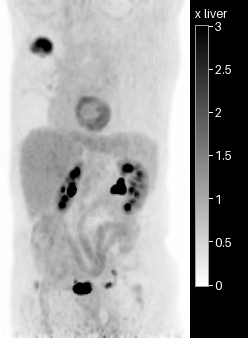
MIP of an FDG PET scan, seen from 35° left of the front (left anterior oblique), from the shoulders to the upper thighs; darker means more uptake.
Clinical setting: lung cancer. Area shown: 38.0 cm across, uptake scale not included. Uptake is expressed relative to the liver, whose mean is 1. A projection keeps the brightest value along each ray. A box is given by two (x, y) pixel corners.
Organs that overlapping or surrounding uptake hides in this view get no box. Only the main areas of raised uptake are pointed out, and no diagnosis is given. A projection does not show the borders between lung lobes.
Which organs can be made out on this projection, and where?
The heart is at (45, 82)-(111, 133), peak uptake 1.9 times the liver's mean. Liver, (17, 124)-(91, 215), projected value about 1.1 x the liver's mean. Left kidney, (114, 159)-(150, 218), peak above 3 times the liver's mean, the top of the scale. The right kidney is at (52, 162)-(86, 215), peak above 3 times the liver's mean, the top of the scale. Urinary bladder (67, 279)-(98, 300): peak above 3 times the liver's mean, the top of the scale.
There is a focus of increased uptake in the right lung field, in or next to the right upper lobe (peak above 3 times the liver's mean, the top of the scale), at (29, 37)-(53, 55).